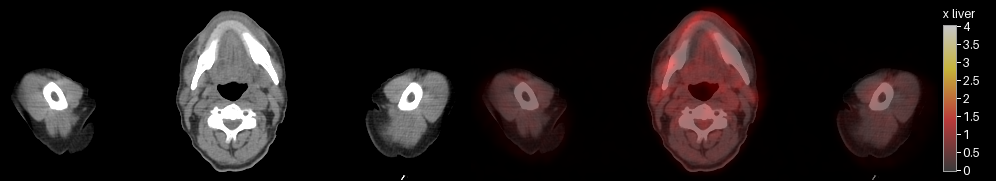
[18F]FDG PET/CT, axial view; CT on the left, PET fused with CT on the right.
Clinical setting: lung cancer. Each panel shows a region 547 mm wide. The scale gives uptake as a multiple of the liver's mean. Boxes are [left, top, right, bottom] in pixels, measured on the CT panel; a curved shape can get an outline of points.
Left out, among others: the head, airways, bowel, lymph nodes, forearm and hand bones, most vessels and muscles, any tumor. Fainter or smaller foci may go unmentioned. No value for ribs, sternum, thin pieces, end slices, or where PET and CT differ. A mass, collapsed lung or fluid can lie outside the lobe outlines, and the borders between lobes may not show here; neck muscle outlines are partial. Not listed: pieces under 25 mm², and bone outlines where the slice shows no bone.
Level of the middle cervical spine.
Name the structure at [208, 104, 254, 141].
Cervical vertebra, about 0.7 x liver.
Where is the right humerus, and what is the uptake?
At [43, 82, 66, 109]; about 0.3 x liver.
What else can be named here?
Left humerus: [399, 82, 422, 109]; about 0.4 x liver